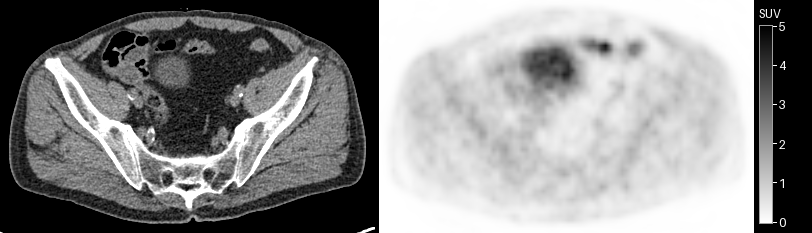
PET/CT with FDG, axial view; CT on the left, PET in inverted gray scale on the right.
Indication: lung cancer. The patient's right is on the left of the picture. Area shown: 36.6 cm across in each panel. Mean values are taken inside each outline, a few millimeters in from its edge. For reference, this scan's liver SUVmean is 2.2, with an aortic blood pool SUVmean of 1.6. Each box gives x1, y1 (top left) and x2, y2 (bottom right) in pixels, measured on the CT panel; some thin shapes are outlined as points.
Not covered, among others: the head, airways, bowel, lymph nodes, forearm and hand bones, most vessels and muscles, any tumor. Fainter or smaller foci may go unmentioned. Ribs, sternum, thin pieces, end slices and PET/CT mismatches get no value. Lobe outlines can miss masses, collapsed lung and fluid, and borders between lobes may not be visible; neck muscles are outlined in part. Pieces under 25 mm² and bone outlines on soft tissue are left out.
Pelvic level.
Anatomy and uptake:
- Left iliac artery: x1=234 y1=84 x2=244 y2=96
- Right iliac artery: x1=128 y1=89 x2=136 y2=99
- Left iliac vein: x1=229 y1=92 x2=239 y2=105
- Right iliac vein: x1=133 y1=95 x2=142 y2=107
- Left deep back muscles: x1=200 y1=195 x2=219 y2=207
- Right deep back muscles: x1=156 y1=192 x2=182 y2=207; SUVmean 0.7
- Left gluteus maximus: x1=237 y1=157 x2=339 y2=200; SUVmean 0.6
- Right gluteus maximus: outline 31,152 124,181 144,198 145,205 131,207 101,194 45,179 32,170 29,164; SUVmean 0.6
- Left gluteus medius: x1=266 y1=75 x2=344 y2=162; SUVmean 0.9
- Right gluteus medius: outline 32,88 41,89 48,107 69,132 105,154 110,161 107,167 92,167 66,159 29,137 26,118; SUVmean 0.8
- Left gluteus minimus: outline 320,68 332,72 324,96 298,127 280,136 280,132 302,110 313,88 314,72; SUVmean 0.9
- Right gluteus minimus: outline 43,75 53,80 71,113 95,139 89,139 66,125 43,91; SUVmean 0.9
- Left iliopsoas: x1=243 y1=52 x2=309 y2=113; SUVmean 0.8
- Right iliopsoas: x1=69 y1=64 x2=127 y2=117; SUVmean 0.9
- Left ilium: outline 314,57 312,79 301,110 273,138 252,174 237,185 237,157 242,142 240,124 273,106 293,78; SUVmean 1.1
- Right ilium: outline 48,58 59,58 62,67 78,81 88,100 102,114 127,126 127,142 138,169 136,187 129,184 99,138 72,113 59,81 46,67; SUVmean 1.3
- Sacrum: x1=128 y1=128 x2=241 y2=207; SUVmean 1.0
There is also increased uptake at x1=223 y1=45 x2=227 y2=49 (peak SUV 4.6 in this picture), outside the named organs. Uptake is also increased at x1=183 y1=66 x2=190 y2=76 and x1=171 y1=56 x2=178 y2=63 (highest among them: peak SUV 4.4 in this picture).